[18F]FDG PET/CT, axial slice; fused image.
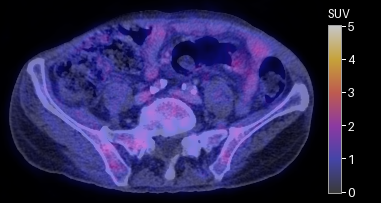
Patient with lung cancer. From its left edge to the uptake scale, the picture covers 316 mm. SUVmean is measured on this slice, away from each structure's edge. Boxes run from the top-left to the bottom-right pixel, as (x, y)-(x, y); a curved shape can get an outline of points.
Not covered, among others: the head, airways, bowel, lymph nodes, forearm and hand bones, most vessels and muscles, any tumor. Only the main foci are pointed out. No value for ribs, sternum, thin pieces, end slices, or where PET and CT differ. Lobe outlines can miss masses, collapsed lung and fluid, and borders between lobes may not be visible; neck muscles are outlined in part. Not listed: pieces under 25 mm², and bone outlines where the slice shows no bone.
The slice passes through the pelvis.
Outlined structures:
- Left iliac artery: (182, 83)-(197, 93)
- Right iliac artery: (149, 80)-(165, 91)
- Left iliac vein: (169, 89)-(201, 104)
- Right common iliac vein: (134, 91)-(150, 104)
- Left deep back muscles: (177, 162)-(208, 185); SUVmean 0.7
- Right deep back muscles: (132, 159)-(162, 185); SUVmean 0.6
- Right gluteus maximus: outline (65, 153) (73, 154) (90, 163) (102, 174) (102, 178) (89, 175) (75, 165)
- Left gluteus medius: outline (289, 112) (298, 112) (298, 116) (287, 128) (250, 158) (234, 161) (235, 154) (246, 140); SUVmean 0.6
- Right gluteus medius: outline (29, 102) (36, 103) (93, 146) (101, 157) (101, 164) (85, 161) (41, 130) (28, 115); SUVmean 0.8
- Left psoas: (203, 82)-(231, 116); SUVmean 0.9
- Left iliacus: (232, 105)-(273, 125)
- Right psoas: (103, 83)-(131, 111); SUVmean 1.0
- Right iliacus: (63, 106)-(104, 127); SUVmean 1.1
- Left ilium: outline (297, 82) (304, 83) (307, 88) (307, 105) (302, 110) (277, 116) (252, 131) (234, 149) (221, 179) (215, 179) (209, 166) (222, 152) (229, 129) (251, 125) (264, 117) (285, 101); SUVmean 1.1
- Right ilium: outline (37, 57) (44, 59) (45, 87) (50, 98) (81, 125) (98, 131) (104, 126) (105, 138) (130, 168) (127, 184) (115, 184) (95, 146) (40, 101) (28, 71) (29, 62); SUVmean 1.3
- Sacrum: (105, 123)-(185, 156) and (182, 129)-(227, 152) and (168, 154)-(177, 176); SUVmean 1.4
- Vertebra: (142, 99)-(194, 128) and (183, 148)-(193, 155); SUVmean 1.5